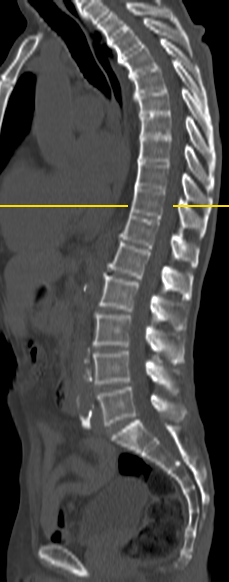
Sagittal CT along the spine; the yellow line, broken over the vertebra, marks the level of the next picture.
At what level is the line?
The slice is at T11.
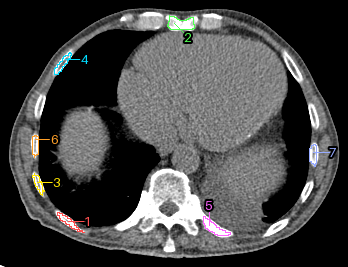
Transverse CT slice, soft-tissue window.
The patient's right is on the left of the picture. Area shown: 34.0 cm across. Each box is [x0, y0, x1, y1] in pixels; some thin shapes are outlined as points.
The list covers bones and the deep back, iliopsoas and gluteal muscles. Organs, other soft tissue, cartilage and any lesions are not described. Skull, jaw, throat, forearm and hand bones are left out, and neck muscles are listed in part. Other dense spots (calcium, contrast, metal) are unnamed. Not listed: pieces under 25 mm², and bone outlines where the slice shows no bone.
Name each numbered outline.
1: right rib 10
2: sternum
3: right rib 9
4: right rib 6
5: left rib 11
6: right rib 8
7: left rib 8
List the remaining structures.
Part of T10: [165, 236, 173, 251]
T11: [140, 170, 198, 234]
Left rib 6: [285, 53, 302, 81]
Left rib 7: [308, 104, 318, 127]
Left rib 9: [302, 182, 312, 201]
Left rib 10: [263, 219, 287, 237]
Right rib 7: [35, 96, 44, 118]
Right rib 11: outline 140,201 146,205 145,214 127,228 117,228 117,225 124,222 136,210
Left paraspinal muscles: [176, 232, 221, 249]
Right paraspinal muscles: [122, 229, 164, 246]